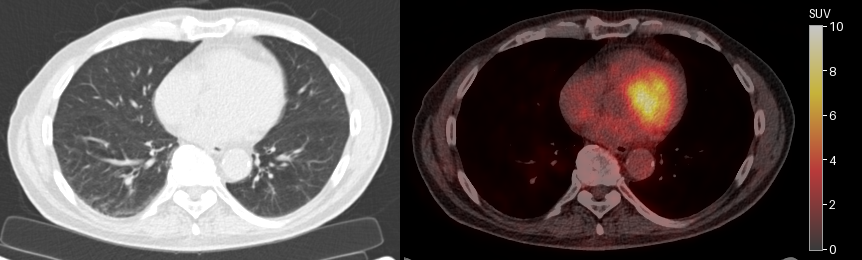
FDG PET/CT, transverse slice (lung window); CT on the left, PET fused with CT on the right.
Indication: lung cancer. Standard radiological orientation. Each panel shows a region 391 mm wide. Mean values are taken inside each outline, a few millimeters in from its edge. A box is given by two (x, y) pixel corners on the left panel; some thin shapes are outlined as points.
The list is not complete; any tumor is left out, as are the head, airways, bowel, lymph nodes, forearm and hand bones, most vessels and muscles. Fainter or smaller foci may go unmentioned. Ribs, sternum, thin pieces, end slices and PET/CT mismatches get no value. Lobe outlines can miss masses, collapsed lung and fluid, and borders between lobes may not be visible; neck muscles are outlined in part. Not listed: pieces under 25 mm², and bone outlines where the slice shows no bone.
The slice passes through the chest.
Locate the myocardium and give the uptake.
Outline (258, 62) (270, 63) (282, 72) (285, 102) (281, 115) (270, 128) (251, 133) (249, 129) (264, 120) (274, 107) (277, 96) (274, 79) (268, 73) (258, 73) (240, 90) (218, 88); SUVmean 3.3.
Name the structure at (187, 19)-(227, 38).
Sternum.
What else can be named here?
Vertebrae (parts of three levels): (172, 146)-(214, 185) and (175, 191)-(187, 196) and (201, 191)-(214, 198) and (174, 196)-(216, 216) and (192, 223)-(197, 233); SUVmean 0.6
Left upper lobe: (252, 36)-(348, 133); SUVmean 0.2
Left lower lobe: (226, 119)-(348, 216); SUVmean 0.3
Right atrium: (154, 69)-(199, 124); SUVmean 1.8
Right middle lobe: (54, 39)-(200, 133); SUVmean 0.3
Aorta: (221, 149)-(250, 181); SUVmean 1.9
Left ribs: (275, 29)-(316, 50) and (331, 65)-(348, 91) and (351, 111)-(359, 135) and (331, 157)-(347, 185) and outline (217, 178) (230, 197) (252, 216) (279, 224) (261, 225) (243, 218) (216, 191) (214, 183)
Right ventricle: (186, 48)-(257, 88); SUVmean 1.7
Left ventricle: (214, 74)-(276, 128); SUVmean 5.9
Left atrium: (185, 109)-(248, 142); SUVmean 2.4
Left deep back muscles: (201, 206)-(245, 233); SUVmean 0.6
Right ribs: outline (121, 32) (139, 32) (139, 36) (118, 42) (110, 47) (95, 50) (101, 43) and (54, 68)-(71, 98) and (43, 117)-(51, 145) and (55, 172)-(76, 204) and outline (170, 172) (176, 183) (173, 193) (162, 201) (153, 213) (143, 217) (166, 189)
Right deep back muscles: (146, 208)-(190, 235); SUVmean 0.6
Right lower lobe: (52, 114)-(177, 218); SUVmean 0.5